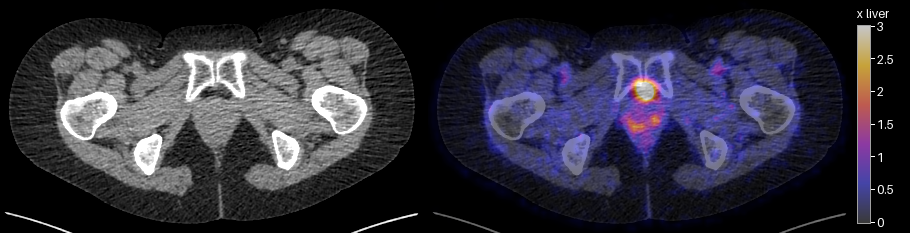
18F-FDG PET/CT, axial slice; left: CT; right: fused PET/CT.
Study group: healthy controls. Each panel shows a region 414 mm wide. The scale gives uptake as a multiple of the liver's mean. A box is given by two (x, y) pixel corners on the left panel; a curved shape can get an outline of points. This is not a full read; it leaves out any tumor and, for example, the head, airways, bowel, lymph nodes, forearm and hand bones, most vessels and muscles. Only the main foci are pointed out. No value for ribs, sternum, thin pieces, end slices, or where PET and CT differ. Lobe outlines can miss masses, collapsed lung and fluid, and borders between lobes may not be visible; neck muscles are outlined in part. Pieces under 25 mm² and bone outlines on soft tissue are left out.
Pelvic level.
Outlined structures:
- Left gluteus maximus: outline (347, 136) (358, 139) (350, 154) (298, 183) (283, 187) (256, 187) (251, 183) (250, 173) (254, 168) (269, 167) (290, 172) (317, 148); mean uptake 0.2 times the liver's
- Right gluteus maximus: outline (68, 138) (110, 150) (140, 175) (152, 176) (168, 168) (181, 168) (189, 175) (189, 184) (183, 191) (170, 192) (125, 183) (77, 157) (68, 144); mean uptake 0.2 times the liver's
- Left iliopsoas: (304, 67)-(321, 86); mean uptake 0.3 times the liver's
- Right iliopsoas: (105, 75)-(122, 92); mean uptake 0.4 times the liver's
- Left pubic bone: (216, 53)-(244, 100); mean uptake 0.4 times the liver's
- Left ischium: (271, 130)-(298, 169); mean uptake 0.3 times the liver's
- Right pubic bone: (184, 53)-(213, 103); mean uptake 0.4 times the liver's
- Right ischium: (134, 135)-(161, 174); mean uptake 0.3 times the liver's
- Left femur: (311, 85)-(366, 134); mean uptake 0.2 times the liver's
- Right femur: (61, 92)-(117, 140); mean uptake 0.2 times the liver's
There is increased uptake at (206, 80)-(227, 101) (peak above 3 times the liver's mean, the top of the scale).